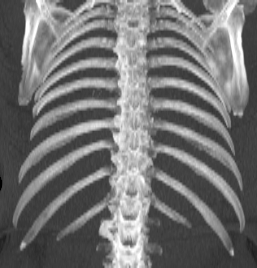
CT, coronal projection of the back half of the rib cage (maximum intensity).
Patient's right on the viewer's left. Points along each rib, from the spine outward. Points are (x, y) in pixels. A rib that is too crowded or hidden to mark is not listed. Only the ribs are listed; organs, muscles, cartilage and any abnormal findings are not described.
Right 2nd rib: (104, 1)
Right 3rd rib: (104, 11)
Right 4th rib: (103, 23) (82, 31) (60, 50)
Right 5th rib: (101, 42) (81, 46) (60, 59)
Right 6th rib: (102, 62) (81, 64) (61, 74)
Right 7th rib: (103, 83) (82, 83) (62, 90)
Right 8th rib: (104, 103) (84, 104) (63, 111)
Right 9th rib: (105, 124) (84, 128) (62, 138)
Right 10th rib: (104, 143) (82, 152) (61, 165)
Right 11th rib: (102, 172) (80, 183) (59, 200)
Right 12th rib: (100, 205) (78, 222) (58, 236)
Left 2nd rib: (163, 2)
Left 3rd rib: (162, 11) (183, 18)
Left 4th rib: (161, 24) (180, 32)
Left 5th rib: (160, 42) (181, 45) (201, 61)
Left 6th rib: (160, 60) (181, 63) (203, 75)
Left 7th rib: (161, 81) (182, 84) (204, 94)
Left 8th rib: (163, 103) (184, 108) (205, 118)
Left 9th rib: (163, 124) (183, 132) (204, 143)
Left 10th rib: (162, 148) (182, 156) (202, 168)
Left 11th rib: (160, 175) (180, 187) (200, 205)
Left 12th rib: (158, 204) (179, 217)